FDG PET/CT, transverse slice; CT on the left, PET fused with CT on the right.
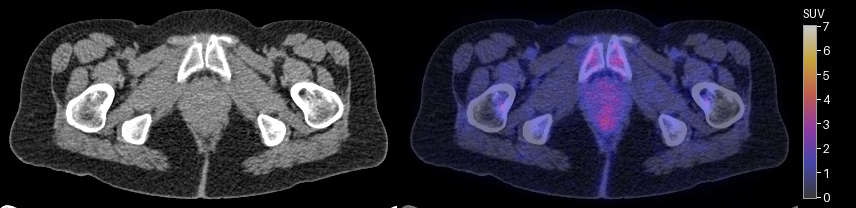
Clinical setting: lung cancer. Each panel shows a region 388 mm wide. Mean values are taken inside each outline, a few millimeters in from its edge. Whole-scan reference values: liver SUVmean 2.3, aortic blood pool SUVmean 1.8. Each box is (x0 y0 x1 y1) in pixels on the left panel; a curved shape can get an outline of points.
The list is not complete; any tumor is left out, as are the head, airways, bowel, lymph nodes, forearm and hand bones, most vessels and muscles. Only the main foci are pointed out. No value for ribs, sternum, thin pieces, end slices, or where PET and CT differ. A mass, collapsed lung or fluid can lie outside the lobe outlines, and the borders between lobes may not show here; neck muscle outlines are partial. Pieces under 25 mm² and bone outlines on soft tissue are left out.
The slice passes through the pelvis.
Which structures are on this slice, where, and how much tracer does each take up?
Structures:
- Left gluteus maximus: (247 128 344 173); SUVmean about 0.6
- Right gluteus maximus: (57 128 166 169); SUVmean about 0.6
- Left iliopsoas: (284 59 309 79); SUVmean about 0.8
- Right iliopsoas: (94 59 118 81); SUVmean about 1.0
- Left hip bone: (205 36 230 81); SUVmean about 2.2
- Left ischium: (258 114 284 146); SUVmean about 0.9
- Right ischium: (122 114 150 144); SUVmean about 1.1
- Right pubic bone: (178 37 203 82); SUVmean about 2.1
- Left femur: (291 82 342 127); SUVmean about 0.6
- Right femur: (66 83 113 131); SUVmean about 0.8